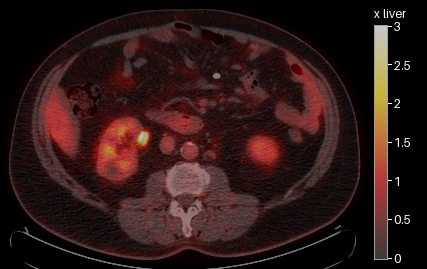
[18F]FDG PET/CT, transverse slice; fused image.
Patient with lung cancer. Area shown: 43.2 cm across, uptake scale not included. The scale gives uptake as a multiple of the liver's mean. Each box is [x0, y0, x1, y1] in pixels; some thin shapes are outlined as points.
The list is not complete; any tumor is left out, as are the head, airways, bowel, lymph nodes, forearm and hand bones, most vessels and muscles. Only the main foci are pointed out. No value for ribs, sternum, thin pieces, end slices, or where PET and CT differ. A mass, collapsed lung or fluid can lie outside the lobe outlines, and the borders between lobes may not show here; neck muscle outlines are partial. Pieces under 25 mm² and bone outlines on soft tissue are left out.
The slice passes through the abdomen.
Left kidney at [247, 135, 277, 163]. Right kidney [96, 118, 143, 179]: about 1.1 x liver. The liver is at [45, 87, 80, 156], here 0.9 times the whole liver's mean. Aorta, [180, 142, 198, 159], about 0.7 x liver. IVC: [159, 137, 173, 154]. Left paraspinal muscles [193, 204, 253, 240]: about 0.2 x liver. Right paraspinal muscles, [121, 211, 180, 242], about 0.3 x liver. Left psoas muscle, [208, 167, 229, 198], about 0.2 x liver. Right psoas muscle [146, 171, 163, 202]: about 0.2 x liver. Vertebrae (parts of two levels): [166, 164, 208, 195] and [195, 200, 203, 210] and [167, 201, 177, 214] and [173, 207, 197, 236].
Increased uptake in or close to the right kidney lies at [138, 132, 147, 144]; peak above the display maximum of 3 x liver.